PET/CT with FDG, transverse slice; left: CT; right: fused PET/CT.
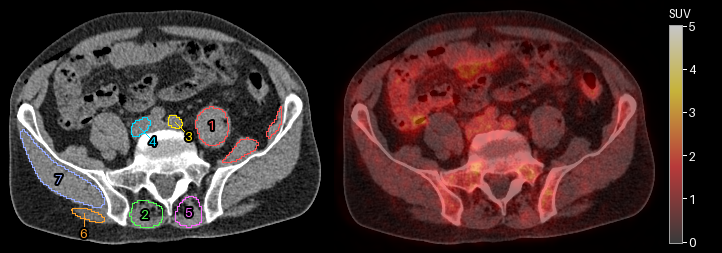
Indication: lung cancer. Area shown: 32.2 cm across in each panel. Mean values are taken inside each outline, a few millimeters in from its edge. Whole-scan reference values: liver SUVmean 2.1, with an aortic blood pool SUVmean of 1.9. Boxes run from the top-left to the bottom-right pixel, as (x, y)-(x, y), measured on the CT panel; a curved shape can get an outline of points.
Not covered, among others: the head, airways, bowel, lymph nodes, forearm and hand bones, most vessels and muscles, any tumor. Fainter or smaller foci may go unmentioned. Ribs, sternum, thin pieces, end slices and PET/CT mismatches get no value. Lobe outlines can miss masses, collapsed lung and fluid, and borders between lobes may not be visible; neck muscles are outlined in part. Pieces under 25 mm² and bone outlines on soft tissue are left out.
Pelvic level.
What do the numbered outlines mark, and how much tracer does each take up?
1: left psoas and iliacus, mean SUV 0.7
2: right paraspinal muscles, mean SUV 0.7
3: left common iliac artery
4: right common iliac vein, mean SUV 1.8, similar to the liver
5: left paraspinal muscles, mean SUV 0.9
6: right gluteus maximus
7: right gluteus medius, mean SUV 0.8
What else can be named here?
Right common iliac artery: (149, 106)-(164, 119)
Left common iliac vein: (151, 120)-(165, 128)
Left gluteus maximus: (232, 202)-(256, 215)
Left gluteus medius: outline (297, 120) (301, 123) (299, 147) (290, 170) (268, 187) (235, 204) (228, 204) (225, 191) (232, 177) (270, 154); mean SUV 0.7
Right psoas muscle: (92, 114)-(125, 153); mean SUV 0.7
Right iliacus muscle: (62, 146)-(102, 167); mean SUV 0.7
Left iliac bone: outline (291, 92) (301, 100) (298, 116) (264, 154) (254, 156) (228, 175) (221, 191) (222, 213) (210, 222) (206, 221) (205, 197) (215, 171) (236, 165) (268, 147) (282, 125) (285, 100); mean SUV 1.6
Right iliac bone: outline (23, 103) (33, 108) (37, 128) (55, 152) (82, 168) (101, 169) (111, 187) (125, 197) (128, 210) (124, 225) (108, 215) (105, 194) (90, 176) (58, 161) (22, 124) (17, 114); mean SUV 1.5
Sacrum: (106, 151)-(208, 210); mean SUV 1.8
Vertebra: (139, 131)-(187, 148)